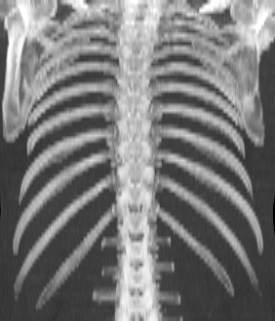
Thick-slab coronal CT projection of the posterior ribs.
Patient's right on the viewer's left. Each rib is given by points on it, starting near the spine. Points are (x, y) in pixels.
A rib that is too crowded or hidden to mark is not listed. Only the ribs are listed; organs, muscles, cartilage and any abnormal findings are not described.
Right 1st rib: (114, 1)
Right 2nd rib: (94, 2) (71, 17)
Right 3rd rib: (111, 19) (90, 18) (68, 26)
Right 4th rib: (109, 35) (89, 30)
Right 5th rib: (107, 49) (87, 49)
Right 6th rib: (106, 67) (84, 67) (63, 72)
Right 7th rib: (104, 85) (84, 88) (62, 94)
Right 8th rib: (104, 110) (83, 110) (63, 118)
Right 9th rib: (105, 133) (84, 139) (64, 148)
Right 10th rib: (105, 156) (85, 164) (64, 177)
Right 11th rib: (106, 181) (85, 198) (65, 215)
Right 12th rib: (107, 218) (87, 243) (66, 268)
Left 1st rib: (173, 4)
Left 2nd rib: (170, 14)
Left 3rd rib: (169, 23)
Left 4th rib: (167, 37) (188, 37)
Left 5th rib: (165, 51) (187, 50)
Left 6th rib: (164, 69) (184, 68) (205, 76)
Left 7th rib: (163, 86) (183, 89) (204, 95)
Left 8th rib: (163, 110) (183, 110) (204, 117)
Left 9th rib: (163, 131) (184, 135) (205, 145)
Left 10th rib: (164, 156) (185, 164) (206, 175)
Left 11th rib: (164, 181) (185, 194) (206, 211)
Left 12th rib: (165, 217) (186, 236) (208, 256)